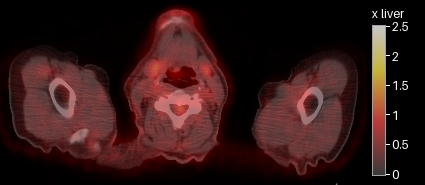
PET/CT with FDG, axial slice; PET fused with CT.
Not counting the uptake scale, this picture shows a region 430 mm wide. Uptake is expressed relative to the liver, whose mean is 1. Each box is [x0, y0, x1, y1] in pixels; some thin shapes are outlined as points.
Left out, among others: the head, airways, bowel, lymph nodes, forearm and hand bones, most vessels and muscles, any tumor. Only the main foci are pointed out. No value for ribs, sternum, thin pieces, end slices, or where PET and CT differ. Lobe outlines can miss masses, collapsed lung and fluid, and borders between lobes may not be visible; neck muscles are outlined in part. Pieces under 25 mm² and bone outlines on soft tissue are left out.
Middle of the neck.
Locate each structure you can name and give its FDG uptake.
[{"structure": "left humerus", "location": "[298, 87, 322, 123]", "uptake": "mean uptake 0.3 times the liver's"}, {"structure": "right humerus", "location": "[49, 78, 74, 116]", "uptake": "mean uptake 0.3 times the liver's"}, {"structure": "right scapula", "location": "[73, 130, 86, 139]"}, {"structure": "cervical vertebra", "location": "[155, 94, 200, 128]"}]